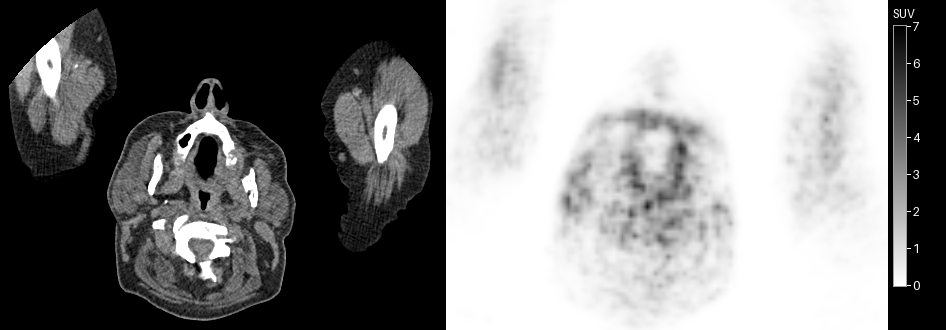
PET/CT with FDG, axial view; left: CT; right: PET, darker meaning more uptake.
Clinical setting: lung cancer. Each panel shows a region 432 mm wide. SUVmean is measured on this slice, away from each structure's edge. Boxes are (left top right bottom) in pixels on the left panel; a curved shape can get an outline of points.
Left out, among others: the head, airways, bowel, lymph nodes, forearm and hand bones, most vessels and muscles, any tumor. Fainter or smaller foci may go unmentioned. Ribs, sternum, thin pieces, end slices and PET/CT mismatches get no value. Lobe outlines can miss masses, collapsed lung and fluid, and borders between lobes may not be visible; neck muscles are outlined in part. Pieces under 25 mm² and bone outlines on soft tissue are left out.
Level of the upper cervical spine.
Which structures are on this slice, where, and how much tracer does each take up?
Structures:
Left humerus: (375 104 396 163); SUVmean 1.6
Right humerus: (37 41 59 96); SUVmean 1.9
Cervical vertebrae (parts of three levels): outline 182,212 211,212 211,216 188,216 185,220 194,221 194,225 180,225 174,240 173,237 172,240 161,239 154,233 154,221 175,221 182,216 and (206 221 227 225) and (177 221 233 262) and (222 248 229 254) and (200 261 215 280); SUVmean 2.0 outside the focus
An area of increased uptake lies at the level of the upper neck, left of the midline, in front of the spine, covering (195 137 245 211); peak SUV 6.3 in this picture. A focus of increased uptake lies at the level of the upper neck, near the midline, in front of the spine, at (175 153 199 194); peak SUV 5.1 in this picture. Focal uptake at the edge of the spine, at (182 208 188 216): peak SUV 4.7 in this picture. There is a focus of increased uptake at the level of the upper neck, left of the midline, next to the spine (peak SUV 4.5 in this picture), at (221 216 235 227). There is a focus of increased uptake at the level of the upper neck, over 4 cm in front of the spine, left of the midline (peak SUV 4.3 in this picture), at (219 119 251 135). A focus of increased uptake lies at the level of the upper neck, far right of the midline, at (118 195 124 210); peak SUV 4.3 in this picture. At the edge of a vertebra, degenerative change or muscle can take up FDG; infection, inflammation or a tumor can look the same.